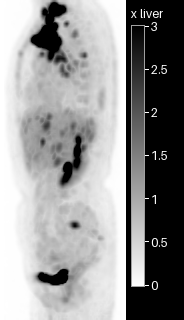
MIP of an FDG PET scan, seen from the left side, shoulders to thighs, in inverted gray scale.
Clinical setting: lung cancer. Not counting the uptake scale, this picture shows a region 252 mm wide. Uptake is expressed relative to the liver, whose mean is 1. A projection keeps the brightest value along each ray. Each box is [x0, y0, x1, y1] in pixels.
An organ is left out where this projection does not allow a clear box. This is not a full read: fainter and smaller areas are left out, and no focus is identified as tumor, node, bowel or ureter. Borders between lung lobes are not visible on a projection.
From top to bottom:
- Heart: [21, 67, 69, 118]; peak uptake 1.5 times the liver's mean
- Liver: [18, 104, 98, 180]; projected value about 1.2 x the liver's mean
- Urinary bladder: [35, 264, 71, 288]; peak above 3 times the liver's mean, the top of the scale
- Kidney region: [53, 124, 91, 193]; peak above 3 times the liver's mean, the top of the scale
Increased uptake at the level of the chest covers [30, 0, 66, 60] (peak above 3 times the liver's mean, the top of the scale). Focal uptake at the level of the pelvis, at [70, 222, 79, 228]: peak uptake 2.9 times the liver's mean. Focal uptake at the level of the abdomen, at [43, 123, 48, 129]: peak uptake 2.3 times the liver's mean. A focus of increased uptake lies at the level of the chest, at [58, 64, 69, 78]; peak uptake 2.2 times the liver's mean. There is a focus of increased uptake at the level of the chest (peak uptake 1.7 times the liver's mean), at [71, 29, 77, 38].